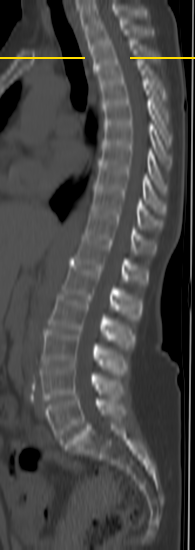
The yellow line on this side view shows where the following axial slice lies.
The slice is at T3.
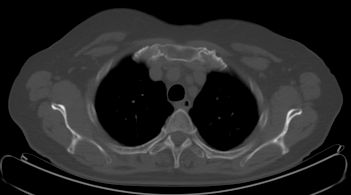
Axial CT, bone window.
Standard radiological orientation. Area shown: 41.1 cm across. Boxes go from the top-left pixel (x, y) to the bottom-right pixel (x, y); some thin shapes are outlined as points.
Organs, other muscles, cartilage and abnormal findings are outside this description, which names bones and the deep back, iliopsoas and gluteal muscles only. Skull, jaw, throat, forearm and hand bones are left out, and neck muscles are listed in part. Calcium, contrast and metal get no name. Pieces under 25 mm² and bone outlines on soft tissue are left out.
Structures:
- T3: (166, 109) to (192, 133) and (169, 146) to (185, 167)
- Part of T4: (149, 136) to (173, 153) and (194, 148) to (203, 156) and (181, 138) to (190, 146)
- Left rib 2: (249, 80) to (262, 101)
- Left rib 3: (259, 112) to (267, 127)
- Left rib 4: outline (194, 130) (201, 142) (218, 152) (228, 152) (250, 145) (244, 152) (232, 158) (208, 157) (193, 141)
- Right rib 2: (95, 62) to (109, 83)
- Right rib 3: (88, 104) to (95, 124)
- Right rib 4: outline (163, 128) (166, 130) (165, 136) (146, 152) (120, 153) (113, 149) (112, 145) (126, 148) (144, 145) (157, 137)
- Sternum: (155, 44) to (201, 61)
- Left scapula: outline (292, 108) (299, 108) (301, 112) (289, 122) (284, 139) (287, 151) (283, 153) (278, 145) (270, 143) (258, 149) (246, 160) (256, 148) (282, 129) (286, 114)
- Right scapula: outline (53, 103) (62, 104) (70, 126) (94, 140) (104, 153) (85, 139) (79, 141) (74, 151) (70, 152) (67, 148) (71, 142) (71, 133) (62, 114) (52, 108)
- Left paraspinal muscles: (181, 151) to (204, 167)
- Right paraspinal muscles: (145, 150) to (171, 167)